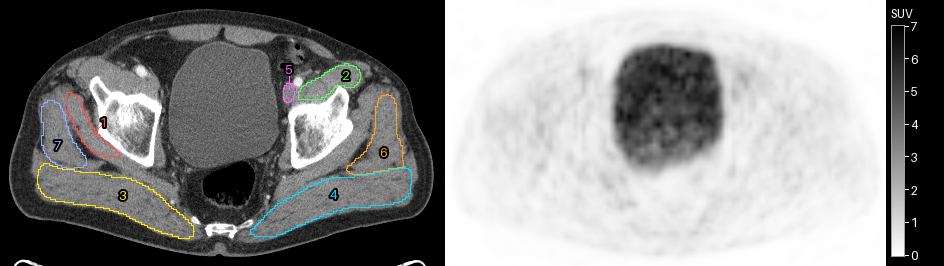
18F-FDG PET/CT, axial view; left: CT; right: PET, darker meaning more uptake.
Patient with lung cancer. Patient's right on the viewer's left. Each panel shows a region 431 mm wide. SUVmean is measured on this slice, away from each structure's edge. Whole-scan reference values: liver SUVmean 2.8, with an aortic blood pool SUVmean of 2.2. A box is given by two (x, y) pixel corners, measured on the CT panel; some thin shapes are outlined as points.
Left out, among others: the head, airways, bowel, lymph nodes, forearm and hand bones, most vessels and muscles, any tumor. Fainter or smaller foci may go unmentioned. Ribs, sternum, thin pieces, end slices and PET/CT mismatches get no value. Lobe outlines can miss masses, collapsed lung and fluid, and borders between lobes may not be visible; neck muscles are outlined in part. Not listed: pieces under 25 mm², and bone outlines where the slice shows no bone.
Pelvis.
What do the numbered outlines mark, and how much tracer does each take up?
1: right gluteus minimus, SUVmean 1.0
2: left iliopsoas, SUVmean 0.8
3: right gluteus maximus, SUVmean 0.5
4: left gluteus maximus, SUVmean 0.5
5: left external iliac or femoral vein
6: left gluteus medius, SUVmean 0.7
7: right gluteus medius, SUVmean 0.8
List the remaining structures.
Urinary bladder: (169, 42)-(277, 166); peak SUV 6.8 in this picture
Left external iliac or femoral artery: (294, 75)-(302, 85)
Right external iliac or femoral artery: (135, 65)-(146, 76)
Right external iliac or femoral vein: (146, 74)-(159, 90)
Left gluteus minimus: outline (364, 91) (374, 95) (365, 136) (348, 156) (324, 165) (324, 160) (351, 133) (358, 97); SUVmean 0.8
Right iliopsoas: (77, 60)-(146, 93); SUVmean 0.7
Left ilium and acetabulum: (289, 86)-(351, 168); SUVmean 0.7
Right ilium and acetabulum: (90, 78)-(160, 165); SUVmean 0.8
Sacrum: (206, 220)-(251, 236) and (192, 217)-(199, 224)